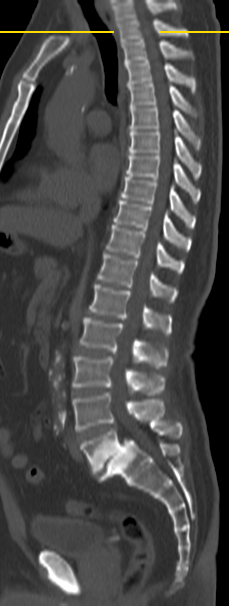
Sagittal CT along the spine; the yellow line, broken over the vertebra, marks the level of the next picture.
The line crosses the T2 vertebral body.
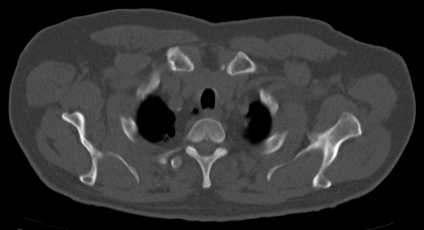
CT, axial slice, bone window.
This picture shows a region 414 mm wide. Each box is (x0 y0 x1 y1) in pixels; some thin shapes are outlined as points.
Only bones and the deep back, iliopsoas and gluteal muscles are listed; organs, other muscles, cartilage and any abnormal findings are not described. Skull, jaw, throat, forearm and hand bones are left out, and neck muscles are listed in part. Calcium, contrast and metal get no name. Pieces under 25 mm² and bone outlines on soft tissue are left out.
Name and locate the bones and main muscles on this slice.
T2 at (189 118 224 142) and outline 185,149 195,150 202,156 212,155 216,149 228,152 218,157 209,167 209,186 202,186 204,173 201,166. Part of T3 at (172 156 180 166). Left rib 1 at (259 90 277 114). Left rib 2: (262 133 284 154). Right rib 1: (138 72 158 98). Right rib 2 at (121 116 135 140). Right rib 3 at (161 148 178 163). Left clavicle: (222 51 256 75). The right clavicle is at (167 47 194 71). Left scapula at (307 113 361 187) and (268 169 274 178). The right scapula is at outline 75,111 84,117 86,138 102,154 92,185 80,179 91,169 91,156 81,144 76,128 61,116 64,112 and (108 150 137 179). Left paraspinal muscles at (212 161 241 186). Right paraspinal muscles at (170 160 200 186).